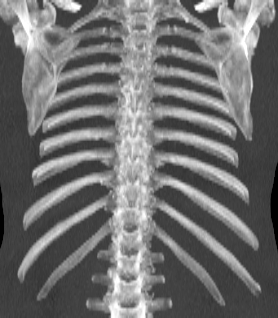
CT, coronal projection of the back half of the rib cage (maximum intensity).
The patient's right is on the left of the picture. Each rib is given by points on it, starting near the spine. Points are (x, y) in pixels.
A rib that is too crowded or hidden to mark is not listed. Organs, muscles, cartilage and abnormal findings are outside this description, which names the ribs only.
Left 1st rib: (168, 6) (189, 14)
Right 2nd rib: (88, 21) (68, 30)
Left 2nd rib: (168, 16)
Right 3rd rib: (110, 33) (89, 34)
Left 3rd rib: (168, 31) (189, 34)
Right 4th rib: (110, 48) (89, 50)
Left 4th rib: (168, 52) (189, 56) (208, 65)
Right 5th rib: (109, 68) (87, 71) (66, 77)
Left 5th rib: (166, 72) (187, 74) (207, 81)
Right 6th rib: (107, 88) (86, 91) (64, 97)
Left 6th rib: (165, 89) (185, 95) (206, 101)
Right 7th rib: (105, 111) (84, 112) (63, 118)
Left 7th rib: (163, 112) (184, 114) (205, 121)
Right 8th rib: (105, 133) (84, 134) (63, 140)
Left 8th rib: (163, 133) (184, 137) (205, 145)
Right 9th rib: (105, 155) (84, 155) (63, 163)
Left 9th rib: (163, 157) (184, 161) (205, 170)
Right 10th rib: (104, 177) (83, 182) (62, 192)
Left 10th rib: (163, 179) (183, 188) (204, 202)
Right 11th rib: (104, 201) (82, 214) (60, 228)
Left 11th rib: (162, 205) (182, 219) (202, 234)
Right 12th rib: (102, 232) (80, 253) (58, 272)
Left 12th rib: (160, 233) (180, 253) (200, 271)